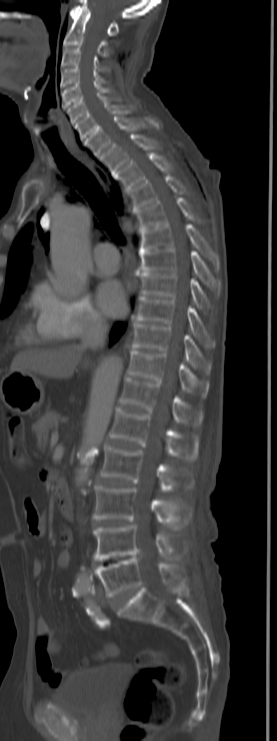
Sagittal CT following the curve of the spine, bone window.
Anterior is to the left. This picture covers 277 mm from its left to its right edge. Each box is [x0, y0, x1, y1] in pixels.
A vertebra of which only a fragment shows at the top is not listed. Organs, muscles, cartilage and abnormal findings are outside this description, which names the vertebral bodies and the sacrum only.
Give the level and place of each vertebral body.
The vertebral bodies shown are:
C1: [69, 6, 79, 17] (anterior arch)
C2: [63, 6, 90, 44] (with the dens)
C3: [61, 51, 80, 65]
C4: [61, 69, 79, 83]
C5: [61, 87, 82, 105]
C6: [69, 102, 85, 118]
C7: [78, 117, 95, 134]
T1: [86, 131, 108, 150]
T2: [102, 147, 126, 169]
T3: [117, 164, 141, 186]
T4: [131, 183, 154, 205]
T5: [137, 204, 166, 228]
T6: [141, 226, 172, 250]
T7: [141, 249, 175, 270]
T8: [141, 274, 177, 296]
T9: [138, 300, 174, 322]
T10: [134, 327, 171, 350]
T11: [130, 353, 165, 380]
T12: [120, 380, 158, 409]
L1: [111, 412, 149, 444]
L2: [102, 447, 141, 479]
L3: [95, 487, 135, 518]
L4: [97, 525, 137, 557]
L5: [98, 558, 140, 594]
Sacrum and coccyx: [117, 585, 218, 728]